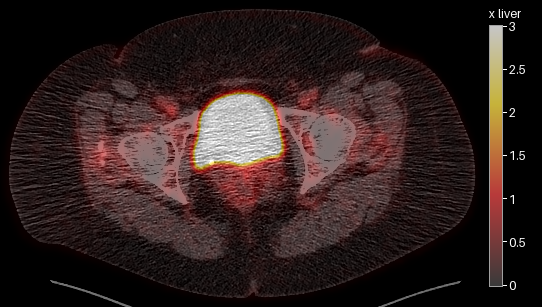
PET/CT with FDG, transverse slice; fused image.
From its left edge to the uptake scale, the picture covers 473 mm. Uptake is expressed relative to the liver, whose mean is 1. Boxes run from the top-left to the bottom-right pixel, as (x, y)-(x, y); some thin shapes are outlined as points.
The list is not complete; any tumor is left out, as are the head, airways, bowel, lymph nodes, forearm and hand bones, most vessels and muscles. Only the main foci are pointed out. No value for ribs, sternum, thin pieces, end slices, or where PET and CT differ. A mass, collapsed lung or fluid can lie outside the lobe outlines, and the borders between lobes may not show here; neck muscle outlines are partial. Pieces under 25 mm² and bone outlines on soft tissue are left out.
Pelvic level.
Urinary bladder (202, 95)-(271, 150): peak above 3 times the liver's mean, the top of the scale. Left femoral artery at (309, 87)-(317, 97). Right femoral artery at (157, 96)-(165, 105). Left external iliac or femoral vein at (297, 90)-(311, 105). Right femoral vein at (164, 98)-(179, 112). Left gluteus maximus (277, 161)-(397, 256): mean uptake 0.2 times the liver's. Right gluteus maximus (91, 180)-(222, 257): mean uptake 0.2 times the liver's. Left gluteus medius: (372, 150)-(387, 165). The right gluteus medius is at (83, 135)-(108, 179). Right gluteus minimus at (104, 158)-(116, 169). Left iliopsoas (318, 84)-(351, 111): mean uptake 0.2 times the liver's. The right iliopsoas is at (131, 101)-(157, 123), mean uptake 0.2 times the liver's. Left hip bone around the acetabulum outline (278, 107) (316, 113) (318, 119) (302, 134) (303, 143) (310, 151) (323, 156) (343, 158) (343, 162) (303, 193) (300, 192) (304, 178) (303, 159) (290, 131) (279, 122): mean uptake 0.4 times the liver's. Right acetabulum, superior pubic ramus and ischium outline (196, 110) (199, 111) (196, 130) (185, 142) (178, 176) (186, 200) (183, 203) (142, 177) (170, 162) (174, 156) (172, 143) (161, 136) (161, 127): mean uptake 0.4 times the liver's. Left femur, (309, 114)-(357, 159), mean uptake 0.2 times the liver's. Right femur, (115, 131)-(168, 177) and (97, 141)-(107, 157), mean uptake 0.2 times the liver's.
On PET there is increased uptake at (194, 93)-(282, 168), in or next to the urinary bladder (peak above 3 times the liver's mean, the top of the scale). The bladder's uptake reaches beyond its CT outline.